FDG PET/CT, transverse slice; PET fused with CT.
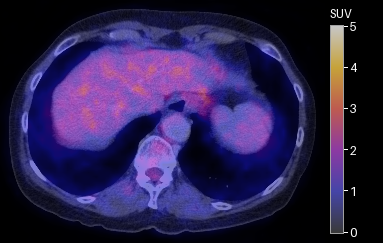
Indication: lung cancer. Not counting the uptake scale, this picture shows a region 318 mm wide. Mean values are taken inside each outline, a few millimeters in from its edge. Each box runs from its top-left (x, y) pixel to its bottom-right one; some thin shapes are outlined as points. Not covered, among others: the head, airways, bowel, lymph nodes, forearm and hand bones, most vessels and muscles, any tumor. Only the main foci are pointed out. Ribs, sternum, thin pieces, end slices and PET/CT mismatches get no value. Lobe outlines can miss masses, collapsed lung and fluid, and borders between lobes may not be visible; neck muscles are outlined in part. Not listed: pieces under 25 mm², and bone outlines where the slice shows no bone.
Level of the lung bases and upper abdomen.
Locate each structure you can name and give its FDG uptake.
The liver is at (54, 51) to (206, 142), SUVmean 2.0. Left lower lobe (179, 83) to (297, 199): SUVmean 0.5, well below the liver. The right lower lobe is at outline (70, 47) (87, 53) (50, 94) (47, 111) (50, 133) (61, 146) (101, 151) (128, 123) (158, 112) (157, 123) (140, 138) (123, 173) (107, 187) (87, 194) (70, 193) (48, 179) (34, 162) (28, 139) (28, 115) (34, 91) (53, 61), SUVmean 0.6, well below the liver. Right middle lobe at (76, 43) to (100, 51). Left upper lobe: (247, 44) to (289, 83). The spleen is at (218, 104) to (264, 146). Aorta (162, 115) to (190, 142): SUVmean 1.1, below the liver. The inferior vena cava is at (130, 103) to (144, 113). Left deep back muscles, (159, 188) to (209, 217), SUVmean 0.9. Right deep back muscles, (98, 184) to (147, 213), SUVmean 0.9. Vertebrae (parts of two levels) at (135, 135) to (175, 180) and outline (138, 181) (149, 183) (155, 188) (158, 184) (169, 181) (169, 185) (162, 188) (157, 195) (155, 200) (157, 208) (148, 205) (150, 194) (146, 188) (139, 185). Right ribs: (54, 37) to (77, 54) and (30, 74) to (41, 91) and (22, 112) to (27, 131) and (30, 161) to (46, 180) and (78, 197) to (95, 202). The left ribs are at (262, 44) to (281, 60) and (295, 84) to (301, 100) and (296, 127) to (303, 146) and (262, 178) to (281, 194) and (211, 203) to (229, 210).